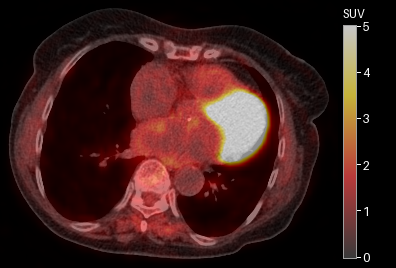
18F-FDG PET/CT, axial view; fused image.
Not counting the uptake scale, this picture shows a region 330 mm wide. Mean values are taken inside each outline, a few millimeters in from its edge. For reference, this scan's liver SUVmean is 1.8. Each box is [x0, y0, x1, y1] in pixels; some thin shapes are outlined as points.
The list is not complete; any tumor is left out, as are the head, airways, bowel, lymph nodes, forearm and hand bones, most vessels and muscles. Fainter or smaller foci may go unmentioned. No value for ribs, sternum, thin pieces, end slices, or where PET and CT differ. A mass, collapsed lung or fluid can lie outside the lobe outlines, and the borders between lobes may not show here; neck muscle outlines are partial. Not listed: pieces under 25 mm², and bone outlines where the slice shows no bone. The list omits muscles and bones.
The slice passes through the chest.
Outlined structures:
Lower lobe of the left lung: [178, 166, 268, 235]; mean SUV 0.5, well below the liver
Lower lobe of the right lung: [41, 132, 142, 220]; mean SUV 0.5, well below the liver
Middle lobe of the right lung: [46, 42, 151, 138]; mean SUV 0.3, well below the liver
Upper lobe of the left lung: outline 251,70 267,82 279,116 276,154 268,177 254,169 232,165 258,149 268,127 265,95; mean SUV 0.8, below the liver
Heart muscle: outline 243,92 259,102 264,113 264,128 247,151 224,155 220,147 233,146 251,129 254,120 251,109 237,103 217,112 201,102; above the display maximum of SUV 5
Left atrium: [135, 118, 217, 160]; mean SUV 1.5, below the liver
Right atrium: [131, 66, 176, 117]; mean SUV 1.2, below the liver
Left ventricle: [194, 104, 253, 146]; above the display maximum of SUV 5
Right ventricle: [178, 66, 245, 100]; mean SUV 1.6, similar to the liver
Aorta: [174, 166, 203, 195] and [177, 101, 188, 115]; mean SUV 1.0, below the liver